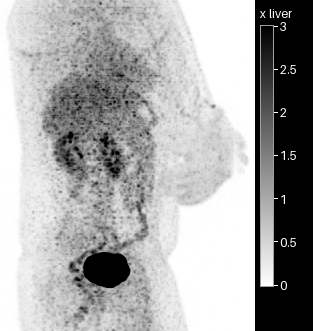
FDG PET of the trunk, maximum intensity projection, seen from 60° right of the front (right anterior oblique), from the shoulders to the upper thighs; darker means more uptake.
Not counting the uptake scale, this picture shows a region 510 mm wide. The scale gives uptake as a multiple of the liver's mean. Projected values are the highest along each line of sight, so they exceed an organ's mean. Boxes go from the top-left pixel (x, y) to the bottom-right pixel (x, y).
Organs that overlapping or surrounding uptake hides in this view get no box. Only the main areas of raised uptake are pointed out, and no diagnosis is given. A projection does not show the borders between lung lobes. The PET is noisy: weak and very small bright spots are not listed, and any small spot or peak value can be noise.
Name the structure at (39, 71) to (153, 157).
Liver, projected value about 1.7 x the liver's mean.
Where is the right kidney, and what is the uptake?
At (50, 125) to (92, 178); peak above 3 times the liver's mean, the top of the scale.
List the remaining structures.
Urinary bladder: (81, 251) to (132, 289); peak above 3 times the liver's mean, the top of the scale
Left kidney: (94, 126) to (132, 183); peak above 3 times the liver's mean, the top of the scale
Further increased uptake at (69, 261) to (79, 272) and (73, 274) to (83, 282) (brightest of these: peak above 3 times the liver's mean, the top of the scale) lies outside the named organs, though on this projection it may overlap them. There is also increased uptake at (76, 249) to (114, 264) on this projection (peak above 3 times the liver's mean, the top of the scale).